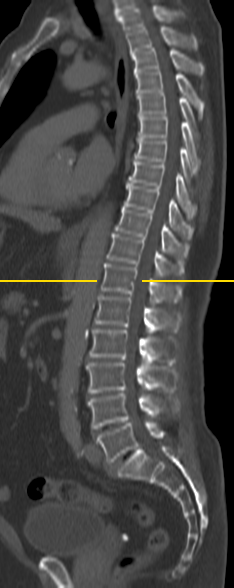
The yellow line on this side view shows where the following axial slice lies.
The slice is at T12.
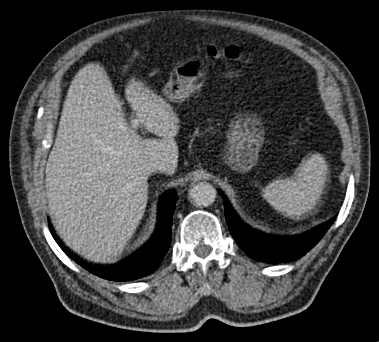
Transverse CT slice, soft-tissue window.
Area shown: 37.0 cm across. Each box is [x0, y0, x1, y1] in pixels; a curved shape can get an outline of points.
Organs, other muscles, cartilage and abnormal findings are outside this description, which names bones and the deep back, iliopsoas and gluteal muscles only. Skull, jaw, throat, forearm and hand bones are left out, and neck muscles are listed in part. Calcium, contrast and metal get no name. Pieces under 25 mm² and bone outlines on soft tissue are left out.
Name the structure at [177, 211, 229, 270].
T12 vertebra.
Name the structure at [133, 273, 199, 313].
Right deep back muscles.
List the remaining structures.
Right 10th rib: [43, 225, 77, 270]
Right 11th rib: [118, 284, 146, 292]
Left 10th rib: outline 350,174 353,176 353,198 346,211 345,218 337,226 338,214 346,200
Left deep back muscles: [212, 265, 277, 306]
Left 11th rib: [264, 265, 293, 273]
Left 12th rib: [226, 238, 233, 253]
Right 12th rib: [172, 244, 180, 262]